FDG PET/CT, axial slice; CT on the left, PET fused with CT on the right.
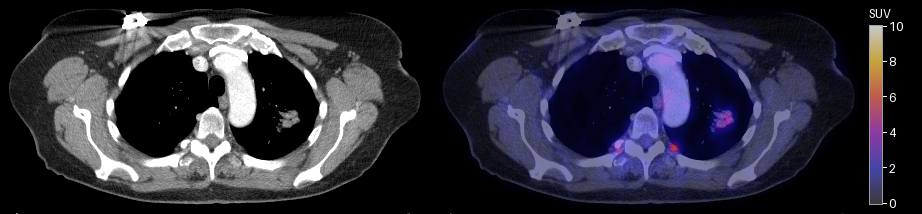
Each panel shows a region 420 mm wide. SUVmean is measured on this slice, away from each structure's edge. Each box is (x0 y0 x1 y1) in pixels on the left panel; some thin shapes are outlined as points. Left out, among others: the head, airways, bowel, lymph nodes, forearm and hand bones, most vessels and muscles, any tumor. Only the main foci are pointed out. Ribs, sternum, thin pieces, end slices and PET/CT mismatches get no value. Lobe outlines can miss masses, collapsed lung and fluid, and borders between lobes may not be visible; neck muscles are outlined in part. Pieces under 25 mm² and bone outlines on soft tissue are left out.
Chest.
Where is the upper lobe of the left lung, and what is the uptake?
At (232 53 317 155); mean SUV 0.7.
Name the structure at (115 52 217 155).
Upper lobe of the right lung, mean SUV 0.6.
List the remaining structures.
Right paraspinal muscles: (178 156 207 179); mean SUV 1.5
Vertebrae (parts of two levels): (198 109 224 137) and (192 141 207 149) and (218 141 228 147) and outline 195,147 207,150 209,153 213,153 217,147 228,148 214,163 213,177 211,177 208,160 204,155 192,149 and (180 158 191 165); mean SUV 1.9
Left paraspinal muscles: (217 156 245 177); mean SUV 1.2
Left ribs: (255 33 280 55) and (305 72 316 88) and (320 103 325 117) and (309 126 321 145) and (244 156 282 168)
Sternum: (192 24 249 50)
Right ribs: (157 33 179 52) and (118 67 130 86) and (108 99 113 115) and (108 121 119 142) and (180 140 189 145) and (145 155 179 165)
Left scapula: outline 351,110 355,111 355,115 344,124 337,145 323,162 321,178 303,179 294,183 300,172 318,163 334,145 339,134 340,115; mean SUV 0.9
Aorta: (226 67 254 126); mean SUV 2.1
Right scapula: outline 74,106 89,111 90,135 97,147 108,157 132,167 137,174 135,179 119,166 105,178 97,176 95,171 100,166 100,158 88,138 84,121 74,113; mean SUV 0.9
Lower lobe of the left lung: (238 140 276 159)